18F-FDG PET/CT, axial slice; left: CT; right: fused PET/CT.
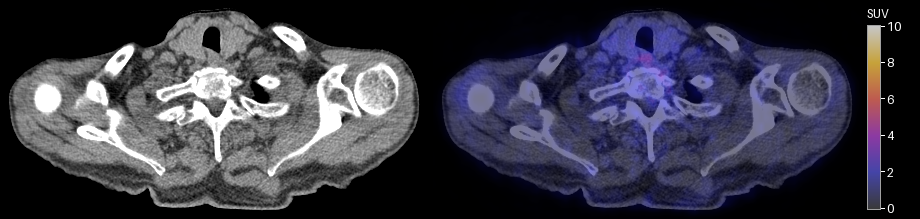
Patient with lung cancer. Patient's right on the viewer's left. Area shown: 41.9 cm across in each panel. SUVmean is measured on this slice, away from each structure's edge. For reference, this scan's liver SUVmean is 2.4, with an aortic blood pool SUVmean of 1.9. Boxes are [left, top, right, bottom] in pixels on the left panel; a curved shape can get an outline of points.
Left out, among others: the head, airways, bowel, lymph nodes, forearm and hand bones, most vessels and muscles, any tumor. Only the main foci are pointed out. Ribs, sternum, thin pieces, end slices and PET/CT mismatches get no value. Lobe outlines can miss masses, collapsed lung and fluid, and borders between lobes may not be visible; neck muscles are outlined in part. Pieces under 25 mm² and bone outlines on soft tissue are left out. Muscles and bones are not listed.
Lower neck and top of the chest.
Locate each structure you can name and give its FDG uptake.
Left upper lobe at [256, 88, 266, 101]. Left thyroid lobe [212, 23, 236, 58]: SUVmean 1.8, below the liver. Right thyroid lobe [186, 23, 211, 59]: SUVmean 1.8, below the liver.